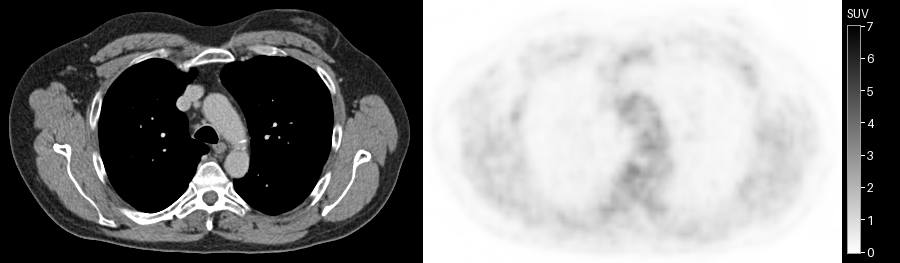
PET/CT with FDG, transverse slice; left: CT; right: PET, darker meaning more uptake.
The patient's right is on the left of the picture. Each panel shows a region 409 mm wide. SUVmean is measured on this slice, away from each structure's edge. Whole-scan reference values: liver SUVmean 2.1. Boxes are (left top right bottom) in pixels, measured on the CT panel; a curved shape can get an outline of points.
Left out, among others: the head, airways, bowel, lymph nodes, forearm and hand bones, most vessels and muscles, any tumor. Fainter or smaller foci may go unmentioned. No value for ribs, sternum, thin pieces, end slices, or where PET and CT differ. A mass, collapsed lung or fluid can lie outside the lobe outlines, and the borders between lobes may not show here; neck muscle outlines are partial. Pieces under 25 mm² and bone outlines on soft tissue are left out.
The slice passes through the chest.
Left lower lobe, (234 160 322 215), SUVmean 0.4, well below the liver. The right lower lobe is at (154 189 182 211). Left upper lobe (222 55 331 164): SUVmean 0.3, well below the liver. Right upper lobe (98 59 207 211): SUVmean 0.3, well below the liver. Aorta, (203 94 248 178), SUVmean 1.7, below the liver. Left deep back muscles, (217 212 248 231), SUVmean 1.0. Right deep back muscles (175 211 205 233): SUVmean 1.1. The left scapula is at outline 359,150 368,152 370,158 356,167 352,183 344,195 325,215 322,215 324,208 334,203 350,182 354,158. The right scapula is at outline 55,144 66,144 70,147 69,169 73,178 82,192 94,203 100,214 105,219 111,221 112,224 99,221 97,209 76,187 68,173 67,159 64,155 54,150 53,147. Sternum: (186 48 233 66). Vertebrae (parts of two levels) (192 162 227 185) and outline 205,188 207,190 202,192 201,199 206,206 213,206 219,199 219,194 212,188 222,188 225,198 244,209 244,215 237,215 228,208 211,211 194,208 179,218 177,212 196,199 197,192 and (206 217 211 228): SUVmean 2.4. Right ribs: (131 52 154 64) and (89 94 101 128) and (94 154 105 182) and outline 191,183 195,188 193,195 170,218 142,224 123,211 145,214 162,211 178,200. The left ribs are at (268 48 285 54) and (317 68 335 93) and (332 125 341 150) and (311 174 328 205) and (226 183 248 209).